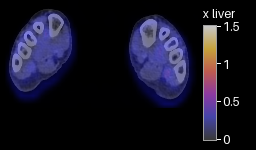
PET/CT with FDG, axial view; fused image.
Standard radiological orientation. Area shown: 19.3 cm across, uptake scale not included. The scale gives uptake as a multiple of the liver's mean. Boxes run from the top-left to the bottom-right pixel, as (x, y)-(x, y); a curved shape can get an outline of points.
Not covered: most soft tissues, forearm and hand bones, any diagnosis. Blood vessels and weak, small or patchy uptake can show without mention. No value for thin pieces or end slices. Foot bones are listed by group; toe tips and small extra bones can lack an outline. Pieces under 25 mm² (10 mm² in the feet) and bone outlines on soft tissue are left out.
The slice passes through the ankles or feet.
Left metatarsals, outline (148, 19) (153, 19) (159, 28) (167, 28) (169, 35) (176, 38) (185, 63) (182, 81) (178, 82) (162, 41) (157, 39) (147, 47) (143, 45) (140, 27), about 0.1 x liver. Right metatarsals, outline (38, 21) (44, 24) (44, 29) (36, 35) (36, 43) (31, 47) (29, 56) (15, 72) (13, 55) (25, 32) (31, 30) and (48, 13)-(63, 38), about 0.1 x liver.